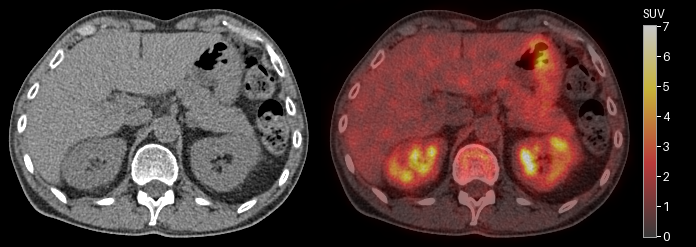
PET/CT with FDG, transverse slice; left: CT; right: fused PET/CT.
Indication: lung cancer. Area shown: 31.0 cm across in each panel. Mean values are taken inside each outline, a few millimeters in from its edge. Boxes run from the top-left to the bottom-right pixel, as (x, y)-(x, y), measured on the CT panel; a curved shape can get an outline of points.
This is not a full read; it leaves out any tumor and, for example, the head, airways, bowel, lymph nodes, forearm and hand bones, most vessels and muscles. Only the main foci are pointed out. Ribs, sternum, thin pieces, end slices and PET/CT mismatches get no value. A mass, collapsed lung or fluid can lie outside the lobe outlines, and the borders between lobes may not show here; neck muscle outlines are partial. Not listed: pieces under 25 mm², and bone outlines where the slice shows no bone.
Abdominal level.
[{"structure": "left adrenal", "location": "(186, 120)-(197, 128)"}, {"structure": "left kidney", "location": "(190, 135)-(260, 191)", "uptake": "mean SUV 3.3"}, {"structure": "right kidney", "location": "(63, 138)-(126, 188)", "uptake": "mean SUV 3.3"}, {"structure": "liver", "location": "(27, 30)-(220, 183)", "uptake": "mean SUV 1.4"}, {"structure": "pancreas", "location": "(177, 81)-(251, 131)", "uptake": "mean SUV 2.0"}, {"structure": "stomach with its contents", "location": "(189, 40)-(240, 102)", "uptake": "mean SUV 2.6; within 1 cm of its outline or inside it: SUV up to 5.1 here"}, {"structure": "aorta", "location": "(153, 115)-(179, 140)", "uptake": "mean SUV 1.3"}, {"structure": "IVC", "location": "(124, 109)-(151, 125)", "uptake": "mean SUV 0.9"}, {"structure": "portal or splenic vein", "location": "(106, 95)-(136, 106)"}, {"structure": "left paraspinal muscles", "location": "(161, 200)-(231, 228)", "uptake": "mean SUV 0.5"}, {"structure": "right paraspinal muscles", "location": "(76, 201)-(148, 226)", "uptake": "mean SUV 0.6"}, {"structure": "vertebrae (parts of two levels)", "location": "(132, 144)-(177, 185) and (166, 189)-(172, 202) and (137, 190)-(145, 202) and (141, 195)-(169, 223)", "uptake": "mean SUV 2.5"}, {"structure": "right ribs", "location": "(50, 49)-(63, 66) and (29, 83)-(39, 97) and (18, 115)-(25, 131) and (24, 153)-(32, 171) and (52, 189)-(65, 202) and (97, 198)-(112, 203)"}, {"structure": "left ribs", "location": "(273, 57)-(283, 76) and (286, 97)-(294, 114) and (294, 130)-(300, 146) and (280, 169)-(288, 183) and (197, 198)-(209, 205) and (238, 200)-(256, 211)"}]
Increased uptake in or close to the left kidney lies at (199, 148)-(215, 174) and (230, 139)-(245, 150); highest among them: peak above the display maximum of SUV 7. Increased uptake in or close to the right kidney lies at (80, 171)-(89, 180) and (89, 147)-(114, 173); highest among them: SUV up to 6.4 here.